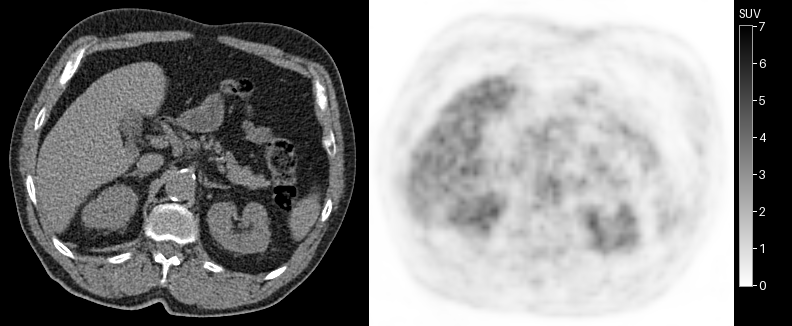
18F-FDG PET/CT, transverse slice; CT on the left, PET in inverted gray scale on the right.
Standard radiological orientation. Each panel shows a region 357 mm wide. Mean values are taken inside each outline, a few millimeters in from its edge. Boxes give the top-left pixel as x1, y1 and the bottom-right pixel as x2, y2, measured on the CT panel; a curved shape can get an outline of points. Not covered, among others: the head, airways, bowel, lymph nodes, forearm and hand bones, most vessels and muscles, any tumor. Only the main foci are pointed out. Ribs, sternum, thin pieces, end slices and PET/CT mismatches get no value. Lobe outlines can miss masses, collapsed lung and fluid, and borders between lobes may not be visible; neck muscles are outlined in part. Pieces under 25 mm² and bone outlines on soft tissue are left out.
The slice passes through the abdomen.
Left adrenal gland: x1=204 y1=178 x2=228 y2=188. Right adrenal gland at x1=127 y1=170 x2=146 y2=177. Gallbladder, x1=121 y1=110 x2=141 y2=134, SUVmean 1.4. Left kidney x1=207 y1=201 x2=269 y2=253: SUVmean 2.8. Right kidney x1=82 y1=184 x2=137 y2=228: SUVmean 3.1. The liver is at x1=35 y1=61 x2=166 y2=231, SUVmean 2.5. Pancreas, outline 209,140 218,141 224,152 231,152 239,166 248,166 253,174 263,175 269,185 250,188 233,183 227,177 226,163 219,159 222,154 210,148, SUVmean 1.9. Spleen at x1=289 y1=195 x2=320 y2=239. Stomach, x1=179 y1=95 x2=223 y2=131, SUVmean 1.5. The aorta is at x1=166 y1=170 x2=195 y2=200, SUVmean 2.8. Inferior vena cava x1=136 y1=154 x2=163 y2=171: SUVmean 2.1. Portal and splenic vein: x1=152 y1=135 x2=171 y2=148 and x1=216 y1=164 x2=225 y2=173. Left deep back muscles, x1=170 y1=264 x2=252 y2=305, SUVmean 0.7. The right deep back muscles are at x1=79 y1=260 x2=158 y2=291, SUVmean 0.8. The vertebrae (parts of two levels) are at x1=155 y1=203 x2=191 y2=214 and x1=150 y1=234 x2=181 y2=242 and x1=155 y1=255 x2=178 y2=282. Right ribs: x1=62 y1=65 x2=74 y2=80 and x1=36 y1=106 x2=46 y2=127 and x1=27 y1=175 x2=34 y2=200 and x1=54 y1=237 x2=72 y2=256 and x1=109 y1=254 x2=129 y2=262. Left ribs at x1=326 y1=136 x2=335 y2=154 and x1=322 y1=200 x2=331 y2=219 and x1=205 y1=262 x2=222 y2=271 and x1=267 y1=265 x2=286 y2=278.
On PET there is increased uptake at x1=222 y1=220 x2=226 y2=226, in or next to the left kidney (peak SUV 4.4 in this picture). Increased uptake in or close to the right kidney lies at x1=102 y1=216 x2=111 y2=220 and x1=121 y1=208 x2=128 y2=214; highest among them: peak SUV 4.4 in this picture.